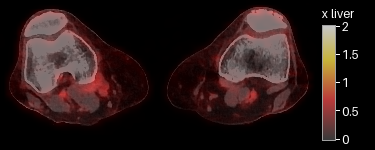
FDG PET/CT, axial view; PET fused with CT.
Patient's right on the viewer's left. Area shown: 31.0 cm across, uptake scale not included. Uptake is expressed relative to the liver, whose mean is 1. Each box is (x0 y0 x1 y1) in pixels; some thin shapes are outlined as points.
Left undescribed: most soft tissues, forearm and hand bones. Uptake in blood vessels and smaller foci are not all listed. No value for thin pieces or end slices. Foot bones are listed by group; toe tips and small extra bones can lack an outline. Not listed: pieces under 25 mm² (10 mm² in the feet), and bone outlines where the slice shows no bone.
Knee region.
Structures:
Left femur: (218 32 290 83); mean uptake 0.1 times the liver's
Right femur: (23 29 96 93); mean uptake 0.1 times the liver's
Left patella: (246 9 285 31); mean uptake 0.1 times the liver's
Right patella: (25 11 65 36); mean uptake 0.1 times the liver's